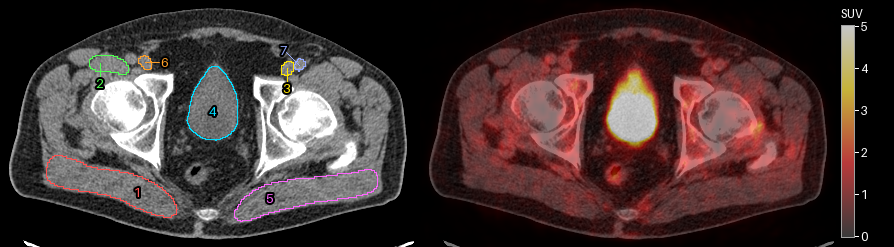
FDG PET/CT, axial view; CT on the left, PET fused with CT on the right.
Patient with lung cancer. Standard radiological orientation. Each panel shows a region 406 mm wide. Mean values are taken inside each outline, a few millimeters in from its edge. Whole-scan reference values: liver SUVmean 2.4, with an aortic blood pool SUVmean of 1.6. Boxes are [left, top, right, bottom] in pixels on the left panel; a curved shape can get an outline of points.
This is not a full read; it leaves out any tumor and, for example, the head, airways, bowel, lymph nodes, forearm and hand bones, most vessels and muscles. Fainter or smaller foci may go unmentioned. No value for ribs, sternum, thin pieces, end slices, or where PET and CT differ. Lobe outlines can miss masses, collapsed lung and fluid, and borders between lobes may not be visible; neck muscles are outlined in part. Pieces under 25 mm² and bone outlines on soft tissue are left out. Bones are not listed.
Pelvis.
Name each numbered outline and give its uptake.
1: right gluteus maximus, SUVmean about 0.7
2: right iliopsoas, SUVmean about 0.7
3: left femoral vein
4: urinary bladder, peak over SUV 5, where the scale ends
5: left gluteus maximus, SUVmean about 0.6
6: right external iliac or femoral vein
7: left femoral artery
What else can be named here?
Right external iliac or femoral artery: [126, 53, 136, 63]
Right gluteus medius: [38, 105, 80, 154]; SUVmean about 0.8
Right gluteus minimus: outline 70,116 74,116 87,132 100,139 103,142 102,146 83,140 70,124
Left iliopsoas: [298, 64, 337, 91]; SUVmean about 0.7